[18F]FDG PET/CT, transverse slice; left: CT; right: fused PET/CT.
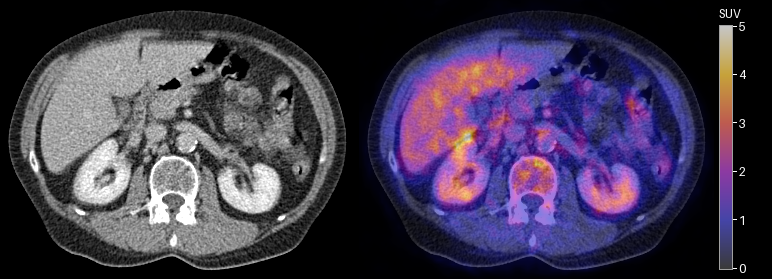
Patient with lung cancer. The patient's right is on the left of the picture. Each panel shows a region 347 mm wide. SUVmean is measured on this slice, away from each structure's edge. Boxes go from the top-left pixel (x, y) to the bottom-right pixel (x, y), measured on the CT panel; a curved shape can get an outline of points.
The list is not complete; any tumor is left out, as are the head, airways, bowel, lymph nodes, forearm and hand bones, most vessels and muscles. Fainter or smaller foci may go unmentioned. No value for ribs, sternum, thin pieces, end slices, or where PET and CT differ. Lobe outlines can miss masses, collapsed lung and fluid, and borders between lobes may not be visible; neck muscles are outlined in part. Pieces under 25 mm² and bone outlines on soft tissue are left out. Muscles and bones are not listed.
Abdomen.
Gallbladder at (117, 102) to (128, 113). Left kidney, (218, 163) to (279, 213), SUVmean about 2.4, similar to the liver. The right kidney is at (74, 139) to (130, 204), SUVmean about 2.5, similar to the liver. The liver is at (40, 40) to (208, 173), SUVmean about 2.2. Pancreas, (149, 86) to (196, 119) and (245, 116) to (259, 136) and (232, 113) to (242, 118), SUVmean about 1.4, below the liver. The stomach is at outline (211, 45) (225, 53) (210, 81) (162, 92) (154, 87) (199, 62), SUVmean about 0.7, well below the liver. Aorta (175, 133) to (196, 152): SUVmean about 1.6, below the liver. Inferior vena cava, (145, 123) to (165, 141), SUVmean about 1.5, below the liver.
Increased uptake in or close to the right kidney lies at (96, 132) to (112, 149); peak over SUV 5, where the scale ends.